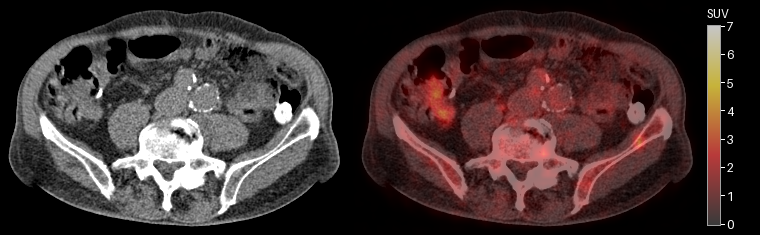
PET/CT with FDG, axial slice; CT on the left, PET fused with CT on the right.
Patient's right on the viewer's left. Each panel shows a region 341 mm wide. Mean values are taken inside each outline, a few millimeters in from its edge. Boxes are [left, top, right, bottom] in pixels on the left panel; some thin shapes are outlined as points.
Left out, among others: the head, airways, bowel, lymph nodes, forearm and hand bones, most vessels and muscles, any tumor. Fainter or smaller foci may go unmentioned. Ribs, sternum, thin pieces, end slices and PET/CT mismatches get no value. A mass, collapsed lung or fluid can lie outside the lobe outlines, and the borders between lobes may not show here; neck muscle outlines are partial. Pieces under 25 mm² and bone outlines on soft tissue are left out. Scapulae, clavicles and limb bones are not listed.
Pelvic level.
[{"structure": "left iliac artery", "location": "[190, 86, 212, 111]", "uptake": "mean SUV 1.6"}, {"structure": "right iliac artery", "location": "[176, 72, 195, 90]", "uptake": "mean SUV 1.5"}, {"structure": "left paraspinal muscles", "location": "[174, 189, 215, 220]", "uptake": "mean SUV 0.7"}, {"structure": "right paraspinal muscles", "location": "[117, 180, 161, 217]", "uptake": "mean SUV 0.8"}, {"structure": "left gluteus medius", "location": "outline 300,140 307,140 309,151 298,165 253,196 240,194 246,178", "uptake": "mean SUV 0.7"}, {"structure": "right gluteus medius", "location": "outline 48,144 55,144 81,163 92,180 92,187 85,187 63,171 49,156", "uptake": "mean SUV 0.8"}, {"structure": "left iliopsoas muscle", "location": "[203, 114, 244, 148] and outline 285,124 289,124 289,128 275,145 247,159 237,159 243,152 266,143 274,132", "uptake": "mean SUV 0.9"}, {"structure": "right psoas muscle", "location": "[108, 103, 147, 147]", "uptake": "mean SUV 0.9"}, {"structure": "right iliacus muscle", "location": "[77, 141, 92, 150]"}, {"structure": "left pelvic bone", "location": "outline 305,108 313,109 318,117 316,136 296,140 253,168 239,183 235,204 219,213 226,171 240,161 261,157 275,148", "uptake": "mean SUV 1.6"}, {"structure": "right pelvic bone", "location": "outline 40,114 44,114 69,143 104,163 113,185 109,199 81,160 43,134", "uptake": "mean SUV 1.5"}, {"structure": "vertebrae (parts of two levels)", "location": "[173, 120, 196, 131] and outline 145,129 175,134 185,144 201,137 199,150 205,157 222,161 221,167 217,165 200,173 201,184 196,187 179,185 170,192 170,207 165,208 162,205 165,194 152,174 142,173 140,177 135,168 116,165 117,160 139,153 140,135", "uptake": "mean SUV 1.6"}]